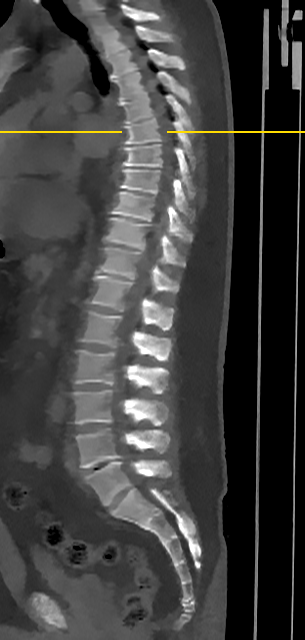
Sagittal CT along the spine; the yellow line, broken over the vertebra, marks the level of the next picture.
The line runs through the body of T6.
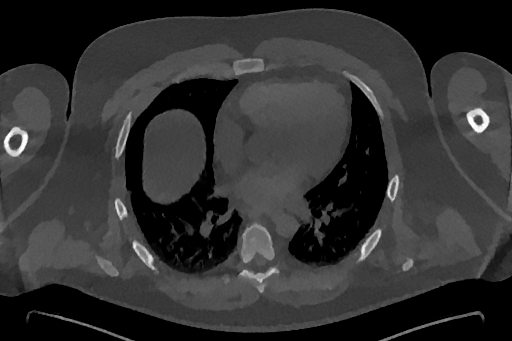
Axial CT, bone window.
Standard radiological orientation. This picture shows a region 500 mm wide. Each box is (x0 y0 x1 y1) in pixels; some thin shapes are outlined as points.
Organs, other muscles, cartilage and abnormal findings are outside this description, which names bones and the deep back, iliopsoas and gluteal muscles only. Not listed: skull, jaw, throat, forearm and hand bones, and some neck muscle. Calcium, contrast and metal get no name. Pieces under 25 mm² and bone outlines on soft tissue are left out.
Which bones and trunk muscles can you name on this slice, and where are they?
Part of T5 at (258 285 263 292). T6 at (241 224 274 263) and (239 269 278 281). Left rib 4: (344 71 381 115). Left rib 5 at (388 174 397 200). The left rib 6 is at (358 228 380 260). Right rib 4: (115 111 131 158). The right rib 5 is at (115 197 126 218). Right rib 6: (132 241 154 269). The sternum is at (233 58 263 74). Left humerus at (467 107 490 132). The right humerus is at (3 126 28 157). Left scapula: (404 259 412 269). Right scapula at (98 258 117 275). Left paraspinal muscles: (268 276 307 297). Right paraspinal muscles: (208 279 256 301).